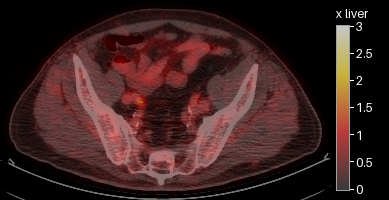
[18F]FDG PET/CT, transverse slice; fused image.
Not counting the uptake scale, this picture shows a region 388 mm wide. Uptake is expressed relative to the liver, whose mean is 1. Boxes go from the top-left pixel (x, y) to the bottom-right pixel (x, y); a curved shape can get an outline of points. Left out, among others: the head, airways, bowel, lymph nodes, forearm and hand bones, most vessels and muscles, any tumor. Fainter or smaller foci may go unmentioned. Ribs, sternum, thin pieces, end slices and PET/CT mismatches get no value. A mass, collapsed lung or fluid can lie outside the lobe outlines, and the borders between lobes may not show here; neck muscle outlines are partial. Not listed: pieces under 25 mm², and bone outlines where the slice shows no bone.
Pelvis.
Left iliac artery: (201, 100) to (208, 109). The right iliac artery is at (122, 94) to (129, 103). Left iliac vein at (190, 103) to (203, 114). Right iliac vein: (130, 93) to (138, 102). The left gluteus maximus is at outline (275, 138) (283, 140) (282, 146) (275, 153) (202, 177) (226, 157), mean uptake 0.3 times the liver's. The right gluteus maximus is at outline (44, 133) (90, 148) (117, 166) (125, 176) (119, 177) (56, 150) (44, 139), mean uptake 0.3 times the liver's. Left gluteus medius (229, 76) to (295, 149): mean uptake 0.4 times the liver's. The right gluteus medius is at (36, 67) to (98, 145), mean uptake 0.4 times the liver's. Left gluteus minimus outline (263, 69) (274, 74) (267, 97) (251, 118) (240, 123) (240, 118) (254, 99) (258, 74): mean uptake 0.3 times the liver's. Right gluteus minimus (62, 61) to (90, 124): mean uptake 0.4 times the liver's. Left iliopsoas (207, 56) to (253, 108): mean uptake 0.3 times the liver's. Right iliopsoas (81, 53) to (122, 104): mean uptake 0.3 times the liver's. Left ilium outline (254, 64) (257, 65) (257, 74) (249, 107) (233, 125) (215, 159) (206, 166) (201, 165) (200, 143) (207, 130) (207, 119) (234, 99): mean uptake 0.5 times the liver's. Right ilium, outline (74, 55) (82, 64) (98, 99) (119, 117) (119, 129) (126, 140) (126, 152) (120, 163) (112, 162) (107, 156) (96, 125) (78, 96), mean uptake 0.6 times the liver's. Sacrum, outline (120, 119) (131, 128) (139, 144) (136, 155) (143, 166) (149, 163) (151, 153) (169, 150) (175, 153) (175, 168) (187, 158) (186, 150) (197, 138) (198, 130) (205, 121) (206, 130) (197, 152) (198, 166) (189, 174) (177, 173) (166, 177) (162, 183) (147, 173) (131, 172) (124, 163) (128, 143) (119, 125), mean uptake 0.5 times the liver's.